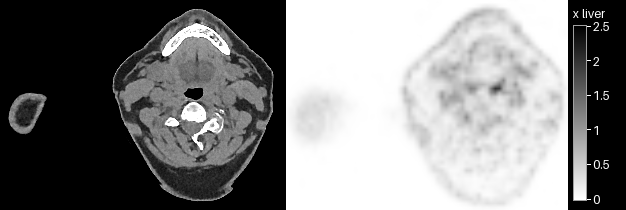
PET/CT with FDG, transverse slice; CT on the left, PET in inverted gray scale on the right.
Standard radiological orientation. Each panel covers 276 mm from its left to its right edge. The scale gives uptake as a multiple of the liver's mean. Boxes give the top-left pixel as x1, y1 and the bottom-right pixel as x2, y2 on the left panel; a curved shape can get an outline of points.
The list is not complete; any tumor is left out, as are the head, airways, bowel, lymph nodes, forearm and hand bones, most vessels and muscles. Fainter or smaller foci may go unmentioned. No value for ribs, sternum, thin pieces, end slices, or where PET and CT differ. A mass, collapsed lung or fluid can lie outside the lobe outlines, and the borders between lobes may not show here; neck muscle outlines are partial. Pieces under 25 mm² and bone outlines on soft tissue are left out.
Level of the middle cervical spine.
Outlined structures:
- Cervical vertebrae (parts of two levels): x1=183 y1=102 x2=202 y2=113 and x1=180 y1=109 x2=188 y2=121 and x1=194 y1=109 x2=222 y2=136 and x1=166 y1=119 x2=179 y2=127
Focal uptake at the level of the middle of the neck, left of the midline, in front of the spine, at x1=206 y1=85 x2=214 y2=91: peak uptake 2.0 times the liver's mean.